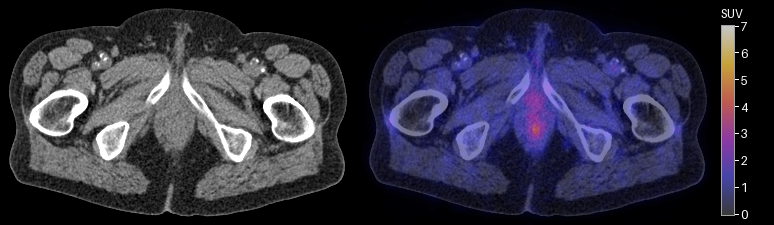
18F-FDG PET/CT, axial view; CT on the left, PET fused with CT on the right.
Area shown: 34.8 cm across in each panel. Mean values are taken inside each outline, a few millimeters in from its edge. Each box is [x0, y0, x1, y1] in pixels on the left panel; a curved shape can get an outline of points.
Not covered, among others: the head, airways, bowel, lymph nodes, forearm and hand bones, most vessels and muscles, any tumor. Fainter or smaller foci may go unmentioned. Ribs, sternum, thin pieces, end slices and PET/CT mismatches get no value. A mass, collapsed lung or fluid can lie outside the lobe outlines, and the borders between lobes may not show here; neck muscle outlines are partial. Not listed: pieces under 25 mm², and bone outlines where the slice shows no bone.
Pelvis.
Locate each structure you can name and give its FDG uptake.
The left gluteus maximus is at [200, 146, 319, 199], SUVmean 0.7. Right gluteus maximus [31, 138, 145, 192]: SUVmean 0.7. Left iliopsoas, [262, 76, 284, 94], SUVmean 1.1. Right iliopsoas [66, 69, 90, 88]: SUVmean 1.1. The left ischium and pubic bone are at outline 183,75 187,76 191,88 201,96 217,123 250,133 250,146 239,162 226,156 219,136 192,105 182,86, SUVmean 1.1. Right ischium [97, 121, 128, 159]: SUVmean 1.1. Right pubic bone at [146, 72, 170, 106]. Left femur [263, 94, 314, 142]: SUVmean 0.5. Right femur, [30, 89, 87, 135], SUVmean 0.5.